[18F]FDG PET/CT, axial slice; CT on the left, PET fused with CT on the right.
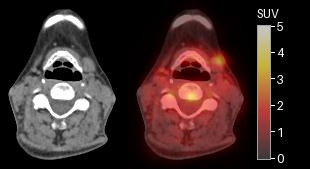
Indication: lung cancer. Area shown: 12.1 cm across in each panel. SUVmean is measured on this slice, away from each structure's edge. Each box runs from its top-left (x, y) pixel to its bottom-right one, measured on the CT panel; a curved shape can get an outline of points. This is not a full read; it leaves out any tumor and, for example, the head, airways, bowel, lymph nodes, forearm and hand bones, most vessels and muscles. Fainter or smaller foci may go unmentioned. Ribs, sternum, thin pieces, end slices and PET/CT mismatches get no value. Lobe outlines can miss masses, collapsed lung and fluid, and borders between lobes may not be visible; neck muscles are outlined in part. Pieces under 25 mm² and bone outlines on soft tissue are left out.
Middle of the neck.
The cervical vertebrae (parts of two levels) are at (51, 83) to (73, 99) and outline (39, 94) (47, 100) (50, 109) (57, 115) (67, 114) (76, 101) (83, 98) (87, 100) (89, 105) (84, 109) (73, 109) (67, 116) (56, 117) (45, 106) (38, 108) (34, 106) (34, 97) and (51, 123) to (65, 128), mean SUV 2.4.